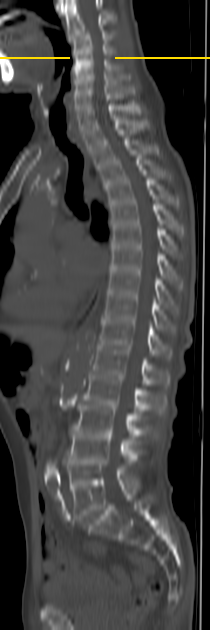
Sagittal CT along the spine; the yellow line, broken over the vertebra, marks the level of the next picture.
The line runs through the body of C4.
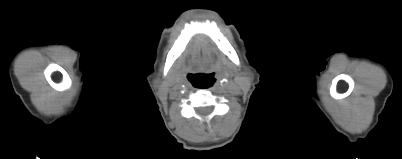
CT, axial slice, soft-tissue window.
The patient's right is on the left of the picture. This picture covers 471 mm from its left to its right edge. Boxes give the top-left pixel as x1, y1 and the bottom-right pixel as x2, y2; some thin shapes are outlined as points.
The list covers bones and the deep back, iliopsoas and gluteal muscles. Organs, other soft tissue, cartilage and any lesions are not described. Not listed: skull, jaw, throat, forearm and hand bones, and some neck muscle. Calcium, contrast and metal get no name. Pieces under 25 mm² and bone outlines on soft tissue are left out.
C4 vertebra at x1=179 y1=90 x2=227 y2=119. Left humerus at x1=330 y1=74 x2=353 y2=98. Right humerus: x1=45 y1=64 x2=70 y2=90.